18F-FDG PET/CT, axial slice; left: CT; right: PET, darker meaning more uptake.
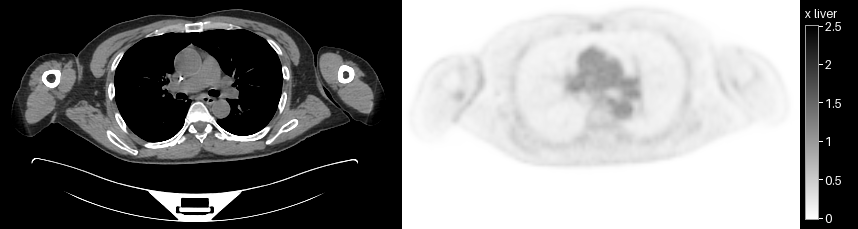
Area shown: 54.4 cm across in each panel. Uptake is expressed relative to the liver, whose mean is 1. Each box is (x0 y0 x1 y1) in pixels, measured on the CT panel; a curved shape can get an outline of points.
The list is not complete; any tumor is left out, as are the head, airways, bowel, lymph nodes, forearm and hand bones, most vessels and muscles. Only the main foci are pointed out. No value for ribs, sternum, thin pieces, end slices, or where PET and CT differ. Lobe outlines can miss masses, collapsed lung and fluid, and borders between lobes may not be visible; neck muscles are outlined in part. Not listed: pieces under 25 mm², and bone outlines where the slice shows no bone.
The slice passes through the chest.
Left lower lobe, (217 94 279 135), mean uptake 0.2 times the liver's. Right lower lobe, (124 100 190 141), mean uptake 0.2 times the liver's. The left upper lobe is at (193 30 281 98), mean uptake 0.2 times the liver's. The right upper lobe is at (114 33 196 118), mean uptake 0.2 times the liver's. Aorta, (175 48 200 74) and (211 99 229 118), mean uptake 0.9 times the liver's. The pulmonary artery is at outline 207,56 218,62 221,80 237,91 236,97 224,94 218,87 211,84 197,91 171,89 171,86 180,85 197,74, mean uptake 0.9 times the liver's. Left deep back muscles, (205 136 227 150), mean uptake 0.3 times the liver's. The right deep back muscles are at (176 137 198 152), mean uptake 0.3 times the liver's. Left humerus, (338 65 354 83), mean uptake 0.2 times the liver's. The right humerus is at (42 70 60 87), mean uptake 0.1 times the liver's. Left scapula at outline 293,119 297,121 294,127 287,131 281,132 276,138 275,137 267,143 268,140 277,134 283,125. Right scapula at outline 107,131 113,133 128,147 135,150 136,153 133,154 112,142 107,135. Sternum: (185 23 203 31). Vertebrae (parts of two levels) (187 102 210 121) and (205 125 211 130) and (189 126 196 131) and (196 131 209 141) and (215 133 223 138) and (178 137 184 142): mean uptake 0.5 times the liver's. Right ribs: (146 31 157 36) and (111 53 122 70) and (109 84 113 100) and (115 114 127 132) and outline 186,119 189,124 174,144 163,147 146,146 145,144 148,143 162,142 172,138 182,129. Left ribs: (231 26 240 28) and (268 40 281 53) and (282 67 288 80) and (279 93 286 113) and outline 212,118 223,130 236,136 250,136 262,129 268,129 263,136 257,139 228,139 211,123.